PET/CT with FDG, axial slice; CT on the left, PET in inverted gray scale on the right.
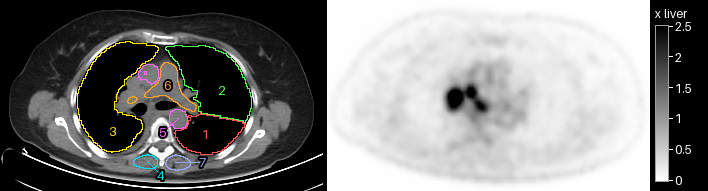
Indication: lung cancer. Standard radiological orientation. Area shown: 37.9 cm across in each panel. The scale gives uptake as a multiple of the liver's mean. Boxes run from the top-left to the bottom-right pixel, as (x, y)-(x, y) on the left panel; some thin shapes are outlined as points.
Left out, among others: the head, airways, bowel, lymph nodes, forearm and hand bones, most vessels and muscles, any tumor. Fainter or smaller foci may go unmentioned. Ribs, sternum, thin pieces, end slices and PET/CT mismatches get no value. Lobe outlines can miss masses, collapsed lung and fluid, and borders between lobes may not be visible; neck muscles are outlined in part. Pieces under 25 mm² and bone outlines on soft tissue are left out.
Thoracic level.
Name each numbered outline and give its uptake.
1: left lower lobe, mean uptake 0.3 times the liver's
2: left upper lobe, mean uptake 0.2 times the liver's
3: right upper lobe, mean uptake 0.3 times the liver's
4: right deep back muscles, mean uptake 0.5 times the liver's
5: aorta, mean uptake 0.7 times the liver's
6: pulmonary artery, mean uptake 0.7 times the liver's
7: left deep back muscles, mean uptake 0.5 times the liver's
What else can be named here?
Right lower lobe: (129, 132)-(141, 147)
Left scapula: (225, 129)-(264, 162)
Right scapula: (55, 117)-(90, 155)
Sternum: (152, 35)-(175, 44)
Vertebrae (parts of two levels): (150, 119)-(172, 142) and (149, 149)-(173, 159) and (159, 160)-(163, 165); mean uptake 0.6 times the liver's
Right ribs: (88, 43)-(111, 65) and (71, 89)-(76, 106) and (74, 115)-(80, 130) and (88, 142)-(109, 157) and (141, 142)-(148, 151)
Left ribs: (231, 55)-(245, 73) and (252, 90)-(256, 105) and (245, 118)-(252, 133) and (216, 145)-(233, 158)
There is a focus of increased uptake in the chest, right of the midline, next to the right upper lobe and the pulmonary artery (peak above 2.5 times the liver's mean, the top of the scale), at (119, 83)-(162, 113).